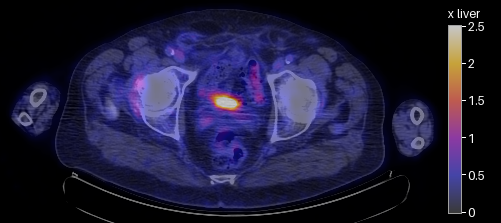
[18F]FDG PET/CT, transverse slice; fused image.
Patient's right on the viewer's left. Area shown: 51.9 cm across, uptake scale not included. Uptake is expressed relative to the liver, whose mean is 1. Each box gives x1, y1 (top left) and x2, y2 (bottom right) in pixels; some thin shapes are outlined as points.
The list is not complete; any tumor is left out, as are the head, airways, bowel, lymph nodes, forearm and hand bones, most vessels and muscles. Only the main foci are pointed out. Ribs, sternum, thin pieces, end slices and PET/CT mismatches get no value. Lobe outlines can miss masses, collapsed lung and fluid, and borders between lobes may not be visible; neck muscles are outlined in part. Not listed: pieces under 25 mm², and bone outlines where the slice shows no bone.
The slice passes through the pelvis.
[{"structure": "left external iliac or femoral artery", "location": "x1=285 y1=55 x2=293 y2=63"}, {"structure": "right external iliac or femoral artery", "location": "x1=165 y1=48 x2=173 y2=56"}, {"structure": "left external iliac or femoral vein", "location": "x1=272 y1=58 x2=284 y2=71"}, {"structure": "right external iliac or femoral vein", "location": "x1=174 y1=51 x2=183 y2=64"}, {"structure": "left gluteus maximus", "location": "x1=247 y1=133 x2=361 y2=186", "uptake": "mean uptake 0.2 times the liver's"}, {"structure": "right gluteus maximus", "location": "x1=89 y1=122 x2=198 y2=185", "uptake": "mean uptake 0.2 times the liver's"}, {"structure": "left gluteus medius", "location": "x1=333 y1=95 x2=360 y2=134"}, {"structure": "right gluteus medius", "location": "x1=85 y1=77 x2=109 y2=116", "uptake": "mean uptake 0.3 times the liver's"}, {"structure": "left gluteus minimus", "location": "x1=319 y1=84 x2=343 y2=124"}, {"structure": "right gluteus minimus", "location": "x1=109 y1=85 x2=127 y2=110"}, {"structure": "left iliopsoas", "location": "x1=292 y1=55 x2=326 y2=76", "uptake": "mean uptake 0.3 times the liver's"}, {"structure": "right iliopsoas", "location": "x1=133 y1=46 x2=162 y2=67", "uptake": "mean uptake 0.3 times the liver's"}, {"structure": "left ilium and acetabulum", "location": "x1=268 y1=71 x2=316 y2=142", "uptake": "mean uptake 0.3 times the liver's"}, {"structure": "right hip bone around the acetabulum", "location": "x1=141 y1=66 x2=196 y2=139", "uptake": "mean uptake 0.4 times the liver's"}, {"structure": "coccyx or lowest sacrum", "location": "x1=206 y1=173 x2=240 y2=183"}, {"structure": "left femur", "location": "x1=283 y1=87 x2=316 y2=116", "uptake": "mean uptake 0.1 times the liver's"}, {"structure": "right femur", "location": "x1=134 y1=73 x2=175 y2=110 and x1=109 y1=105 x2=115 y2=114", "uptake": "mean uptake 0.3 times the liver's"}]
Further areas of uptake in the abdomen or pelvis: x1=215 y1=96 x2=237 y2=107; peak above 2.5 times the liver's mean, the top of the scale.